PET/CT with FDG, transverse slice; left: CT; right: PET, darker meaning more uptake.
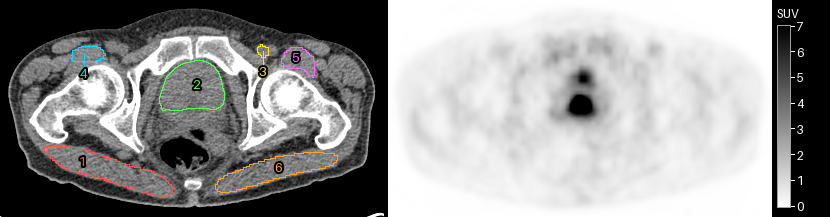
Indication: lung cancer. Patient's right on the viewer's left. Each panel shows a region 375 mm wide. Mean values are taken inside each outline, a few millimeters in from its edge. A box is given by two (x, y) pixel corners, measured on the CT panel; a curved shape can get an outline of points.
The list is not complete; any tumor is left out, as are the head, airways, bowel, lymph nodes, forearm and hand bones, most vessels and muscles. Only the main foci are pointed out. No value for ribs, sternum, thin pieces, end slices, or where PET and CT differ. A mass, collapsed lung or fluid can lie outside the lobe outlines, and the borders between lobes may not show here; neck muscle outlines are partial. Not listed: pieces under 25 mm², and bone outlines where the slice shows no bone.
The slice passes through the pelvis.
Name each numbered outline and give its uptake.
1: right gluteus maximus, mean SUV 0.5
2: bladder, peak above the display maximum of SUV 7
3: left femoral vein
4: right iliopsoas muscle, mean SUV 0.6
5: left iliopsoas muscle, mean SUV 0.7
6: left gluteus maximus, mean SUV 0.5
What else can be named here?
Left femoral artery: (269, 46)-(277, 55)
Right femoral artery: (106, 41)-(116, 51)
Right femoral vein: (117, 44)-(128, 52)
Left pelvic bone: outline (200, 36) (226, 36) (229, 46) (244, 61) (262, 70) (254, 87) (254, 98) (282, 119) (283, 128) (257, 145) (241, 149) (249, 128) (249, 79) (243, 71) (229, 74) (214, 61) (197, 57) (195, 52); mean SUV 1.4
Right pelvic bone: outline (175, 36) (188, 36) (191, 55) (177, 61) (162, 74) (144, 69) (140, 75) (136, 135) (142, 146) (137, 151) (101, 125) (100, 119) (122, 106) (124, 99) (129, 101) (132, 98) (133, 87) (127, 72) (148, 58) (160, 46) (161, 39); mean SUV 1.5
Coccyx or lowest sacrum: (185, 177)-(200, 188)
Left femur: (260, 69)-(350, 149); mean SUV 0.6
Right femur: (30, 65)-(124, 143); mean SUV 0.6
On PET there is increased uptake at (178, 92)-(208, 118) and (186, 70)-(204, 87), in or next to the bladder (brightest of these: peak above the display maximum of SUV 7).